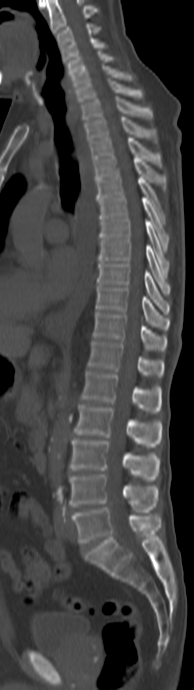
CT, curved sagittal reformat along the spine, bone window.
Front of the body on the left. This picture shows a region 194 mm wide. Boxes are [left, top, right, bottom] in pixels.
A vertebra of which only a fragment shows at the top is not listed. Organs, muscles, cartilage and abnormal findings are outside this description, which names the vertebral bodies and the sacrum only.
Vertebral bodies, top to bottom:
- C2: [46, 0, 66, 32] (cut by the top edge)
- C3: [57, 29, 72, 43]
- C4: [61, 45, 77, 58]
- C5: [68, 59, 83, 71]
- C6: [72, 70, 89, 83]
- C7: [77, 85, 94, 98]
- T1: [82, 102, 100, 118]
- T2: [85, 120, 106, 137]
- T3: [91, 141, 113, 155]
- T4: [95, 159, 117, 176]
- T5: [97, 177, 123, 200]
- T6: [100, 201, 128, 230]
- T7: [100, 225, 130, 239]
- T8: [100, 241, 131, 260]
- T9: [98, 264, 130, 284]
- T10: [97, 288, 128, 311]
- T11: [95, 315, 127, 338]
- T12: [90, 342, 122, 368]
- L1: [82, 372, 116, 401]
- L2: [77, 405, 111, 434]
- L3: [72, 441, 106, 468]
- L4: [72, 474, 106, 503]
- L5: [73, 509, 111, 542]
- Sacrum and coccyx: [85, 534, 174, 656]